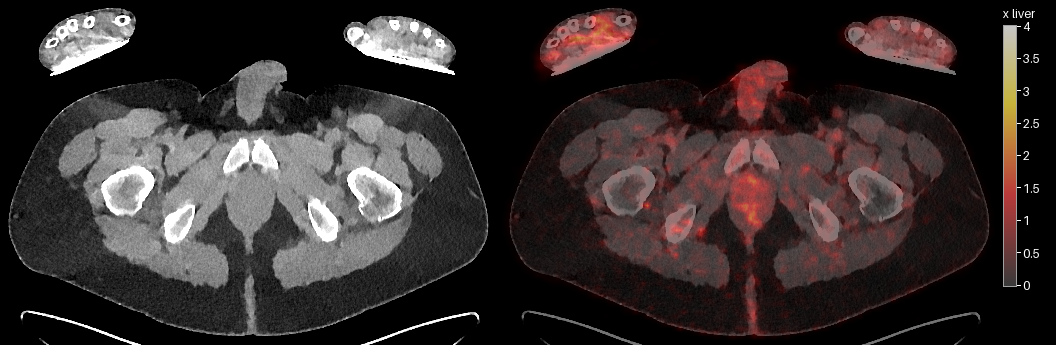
FDG PET/CT, axial view; left: CT; right: fused PET/CT.
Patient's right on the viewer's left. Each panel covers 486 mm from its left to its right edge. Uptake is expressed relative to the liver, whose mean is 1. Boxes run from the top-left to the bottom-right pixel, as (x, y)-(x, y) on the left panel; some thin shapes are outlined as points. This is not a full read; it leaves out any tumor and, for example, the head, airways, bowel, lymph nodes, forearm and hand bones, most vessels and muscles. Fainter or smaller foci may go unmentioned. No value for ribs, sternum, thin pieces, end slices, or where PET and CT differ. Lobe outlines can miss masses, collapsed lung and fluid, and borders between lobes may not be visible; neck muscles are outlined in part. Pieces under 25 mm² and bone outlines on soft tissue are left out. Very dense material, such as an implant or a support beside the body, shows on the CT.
The slice passes through the pelvis.
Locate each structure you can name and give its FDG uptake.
Left gluteus maximus, (278, 221)-(405, 285), about 0.2 x liver. Right gluteus maximus, (99, 217)-(225, 283), about 0.2 x liver. The left iliopsoas muscle is at (344, 144)-(369, 165), about 0.3 x liver. Right iliopsoas muscle, (141, 144)-(158, 165), about 0.4 x liver. Left ischium (308, 200)-(338, 241): about 0.4 x liver. The left pubis is at (251, 137)-(278, 169), about 0.7 x liver. Right ischium, (164, 205)-(193, 242), about 0.7 x liver. The right pubis is at (222, 137)-(249, 173), about 0.8 x liver. Left femur, (346, 165)-(401, 219), about 0.2 x liver. The right femur is at (101, 163)-(155, 215), about 0.2 x liver.